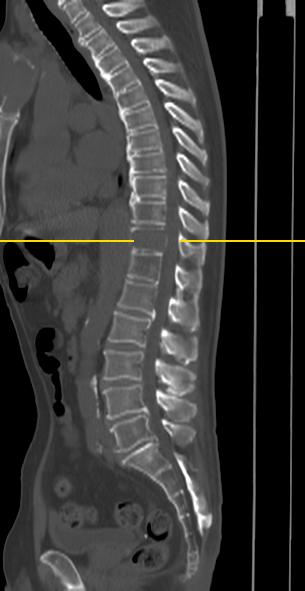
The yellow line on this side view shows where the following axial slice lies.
The line runs through the body of T11.
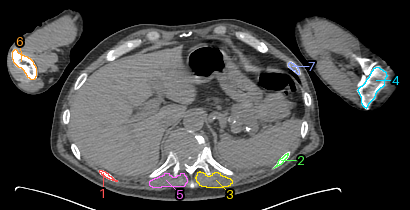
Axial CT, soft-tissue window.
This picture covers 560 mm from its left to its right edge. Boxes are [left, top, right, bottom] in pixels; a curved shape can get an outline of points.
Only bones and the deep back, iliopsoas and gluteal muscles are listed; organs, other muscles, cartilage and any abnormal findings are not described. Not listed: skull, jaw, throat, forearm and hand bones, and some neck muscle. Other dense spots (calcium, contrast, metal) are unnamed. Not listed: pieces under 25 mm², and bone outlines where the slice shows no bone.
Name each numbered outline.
1: right 10th rib
2: left 10th rib
3: left deep back muscles
4: left humerus
5: right deep back muscles
6: right humerus
7: left 7th rib
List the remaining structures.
T11 vertebra: [173, 137, 209, 176]
Left 8th rib: [305, 93, 310, 104]
Left 9th rib: [301, 122, 307, 136]
Left 11th rib: outline 208,153 210,153 210,156 214,161 230,171 231,174 222,172 208,162 206,160 206,155
Right 6th rib: [107, 52, 113, 60]
Right 7th rib: [74, 74, 85, 89]
Right 8th rib: [63, 110, 69, 123]
Right 9th rib: [72, 144, 79, 158]
Right 11th rib: [150, 158, 173, 176]